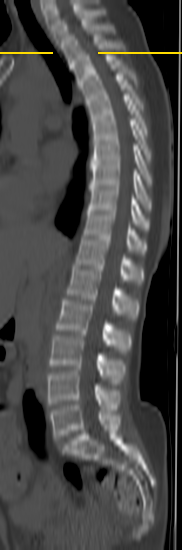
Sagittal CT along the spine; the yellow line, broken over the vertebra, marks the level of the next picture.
Level: T3.
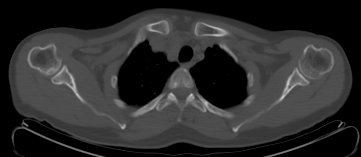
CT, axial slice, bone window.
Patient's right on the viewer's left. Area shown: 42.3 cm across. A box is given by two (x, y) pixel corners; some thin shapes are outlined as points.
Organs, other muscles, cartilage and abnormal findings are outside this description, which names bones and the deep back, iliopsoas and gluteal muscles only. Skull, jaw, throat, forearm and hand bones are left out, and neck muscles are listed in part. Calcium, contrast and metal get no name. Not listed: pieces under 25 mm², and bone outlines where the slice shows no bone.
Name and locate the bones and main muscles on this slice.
On this slice:
- T3 vertebra: (169, 68)-(192, 88) and (180, 102)-(186, 108)
- Part of T4: (156, 93)-(175, 110) and (186, 94)-(205, 111)
- Left 1st rib: (220, 44)-(236, 60)
- Left 2nd rib: (247, 71)-(253, 86)
- Left 3rd rib: (244, 95)-(253, 105)
- Left 4th rib: (198, 96)-(232, 117)
- Right 1st rib: (128, 34)-(143, 54)
- Right 2nd rib: (111, 76)-(116, 87)
- Right 3rd rib: (114, 100)-(124, 107)
- Right 4th rib: (132, 92)-(166, 116)
- Left clavicle: (194, 22)-(229, 36)
- Right clavicle: (143, 20)-(170, 34)
- Left humerus: (298, 45)-(333, 79)
- Right humerus: (27, 43)-(61, 76)
- Left scapula: outline (296, 67) (308, 79) (308, 83) (295, 86) (277, 105) (235, 131) (233, 127) (264, 110) (280, 96) (286, 78)
- Right scapula: outline (63, 65) (74, 75) (77, 89) (83, 98) (98, 111) (124, 123) (123, 128) (109, 117) (96, 113) (66, 85) (55, 84) (51, 80)
- Left deep back muscles: (184, 107)-(205, 124)
- Right deep back muscles: (155, 105)-(177, 124)